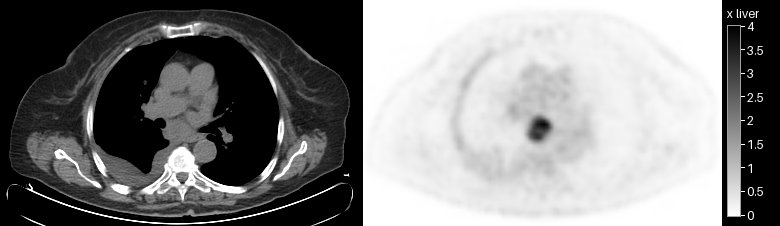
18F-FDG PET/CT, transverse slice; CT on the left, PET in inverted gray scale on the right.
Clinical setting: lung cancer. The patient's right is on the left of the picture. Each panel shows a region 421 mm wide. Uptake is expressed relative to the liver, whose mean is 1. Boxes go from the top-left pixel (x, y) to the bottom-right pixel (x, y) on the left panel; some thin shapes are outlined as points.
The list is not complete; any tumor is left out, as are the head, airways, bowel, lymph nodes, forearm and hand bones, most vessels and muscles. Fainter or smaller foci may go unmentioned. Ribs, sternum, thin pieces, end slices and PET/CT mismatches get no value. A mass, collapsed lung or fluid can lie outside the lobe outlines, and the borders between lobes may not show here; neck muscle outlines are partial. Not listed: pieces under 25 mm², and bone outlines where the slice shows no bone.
The slice passes through the chest.
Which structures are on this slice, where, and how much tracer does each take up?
The left lower lobe is at (201, 123) to (277, 185), mean uptake 0.3 times the liver's. The right lower lobe is at (102, 124) to (168, 173), mean uptake 0.5 times the liver's. Left upper lobe (180, 36) to (278, 131): mean uptake 0.2 times the liver's. Right upper lobe, (93, 39) to (181, 146), mean uptake 0.3 times the liver's. The aorta is at (160, 63) to (187, 90) and (193, 138) to (217, 163), mean uptake 0.9 times the liver's. Pulmonary artery, outline (197, 65) (208, 66) (212, 73) (205, 91) (191, 99) (178, 113) (153, 113) (152, 105) (187, 89) (191, 69) and (225, 134) to (231, 140), mean uptake 0.9 times the liver's. Left deep back muscles (186, 189) to (216, 202): mean uptake 0.4 times the liver's. Right deep back muscles, (148, 189) to (178, 202), mean uptake 0.4 times the liver's. Left scapula: (275, 142) to (306, 178). Right scapula at (55, 150) to (99, 186). The sternum is at (167, 25) to (194, 37). Vertebrae (parts of two levels) at (169, 148) to (192, 171) and (186, 170) to (209, 191) and (158, 172) to (178, 193) and (178, 187) to (186, 198). Right ribs: (87, 108) to (91, 136) and (93, 153) to (105, 176) and outline (167, 168) (170, 170) (170, 175) (163, 183) (151, 193) (143, 191) (143, 189) (159, 179) and (113, 185) to (128, 194). Left ribs at (257, 57) to (276, 94) and (278, 119) to (283, 144) and (260, 159) to (275, 181) and outline (194, 167) (202, 175) (216, 183) (239, 187) (243, 191) (230, 192) (214, 189) (195, 176) (193, 173).
Focal uptake in the chest, near the midline, next to the right lower lobe and the pulmonary artery, at (163, 116) to (190, 143): peak uptake 3.9 times the liver's mean.